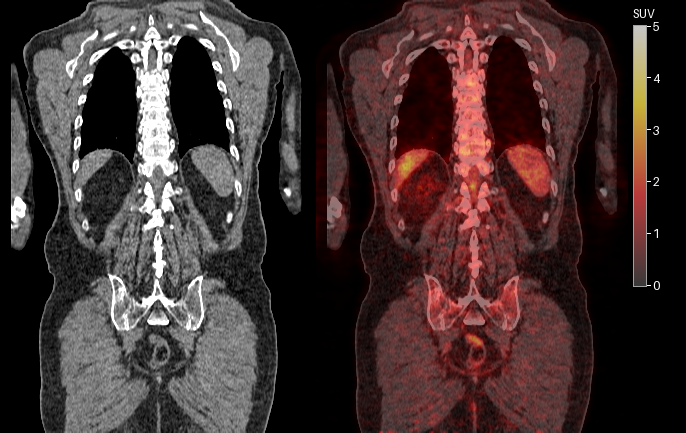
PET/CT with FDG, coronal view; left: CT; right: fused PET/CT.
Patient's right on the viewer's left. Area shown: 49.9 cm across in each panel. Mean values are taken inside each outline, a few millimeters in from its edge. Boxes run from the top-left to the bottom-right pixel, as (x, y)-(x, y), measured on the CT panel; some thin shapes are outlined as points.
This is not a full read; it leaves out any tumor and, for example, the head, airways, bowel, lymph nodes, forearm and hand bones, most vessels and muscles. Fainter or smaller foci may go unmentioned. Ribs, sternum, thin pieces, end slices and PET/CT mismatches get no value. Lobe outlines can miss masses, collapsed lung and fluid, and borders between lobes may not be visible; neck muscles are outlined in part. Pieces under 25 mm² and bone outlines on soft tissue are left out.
The plane lies in the back part of the trunk.
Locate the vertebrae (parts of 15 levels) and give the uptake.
At (149, 15)-(152, 25) and (168, 24)-(170, 27) and (131, 28)-(134, 31) and (144, 28)-(158, 40) and (153, 39)-(168, 50) and (134, 41)-(150, 53) and (141, 52)-(147, 70) and (157, 52)-(161, 70) and (141, 73)-(162, 89) and (141, 90)-(165, 108) and (141, 109)-(166, 125) and (141, 124)-(168, 141) and (143, 141)-(168, 160) and (143, 159)-(170, 175) and (144, 182)-(152, 196) and (161, 182)-(174, 211) and (139, 199)-(149, 213) and (166, 199)-(172, 211) and (150, 201)-(153, 209) and (131, 206)-(134, 209) and (147, 210)-(162, 228) and (141, 225)-(145, 230) and (154, 231)-(160, 246) and (153, 247)-(165, 265) and (155, 264)-(162, 276); SUVmean 1.8.
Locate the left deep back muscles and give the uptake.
At (164, 204)-(199, 295) and (155, 9)-(173, 35); SUVmean 0.7.
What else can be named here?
Left ilium: (183, 276)-(203, 329); SUVmean 1.4
Left gluteus maximus: (169, 296)-(254, 432); SUVmean 0.6
Right lower lobe: (80, 56)-(135, 160); SUVmean 0.5
Left scapula: outline (200, 13) (214, 24) (226, 37) (231, 48) (237, 52) (238, 63) (234, 70) (227, 41) (223, 36) (217, 35) (212, 25) (202, 20); SUVmean 1.0
Left humerus: (286, 189)-(288, 194)
Left gluteus medius: (204, 277)-(224, 295)
Liver: (77, 150)-(111, 183); SUVmean 2.5
Right gluteus medius: (94, 276)-(111, 303); SUVmean 0.6
Spleen: (191, 146)-(232, 196); SUVmean 1.9
Right gluteus maximus: (61, 296)-(144, 432); SUVmean 0.6
Left upper lobe: (178, 37)-(194, 50)
Right ilium: (108, 274)-(129, 329); SUVmean 1.4
Sacrum: outline (157, 285) (167, 300) (171, 300) (173, 304) (181, 302) (181, 310) (187, 319) (187, 329) (176, 320) (159, 299) (155, 299) (133, 327) (127, 329) (127, 319) (134, 308) (133, 300) (140, 304) (143, 298) (146, 300) (152, 295) (154, 287) and (147, 311)-(168, 323); SUVmean 1.1
Right upper lobe: (94, 49)-(121, 74)
Left ribs: (188, 24)-(195, 29) and (168, 36)-(180, 44) and (200, 39)-(213, 50) and (163, 52)-(171, 63) and (212, 62)-(220, 72) and (162, 69)-(168, 81) and (218, 81)-(225, 93) and (163, 84)-(168, 95) and (223, 99)-(229, 108) and (226, 118)-(232, 130) and (166, 122)-(170, 130) and (169, 139)-(173, 151) and (230, 144)-(237, 158) and (172, 163)-(176, 170) and (235, 180)-(240, 194) and (227, 212)-(231, 222)
Right deep back muscles: (116, 221)-(152, 293) and (126, 11)-(147, 36); SUVmean 0.7
Right humerus: (10, 195)-(25, 222); SUVmean 0.5
Right ribs: (105, 34)-(114, 38) and (115, 39)-(133, 48) and (90, 49)-(107, 65) and (131, 52)-(140, 63) and (136, 67)-(142, 80) and (83, 75)-(92, 85) and (136, 86)-(140, 96) and (79, 96)-(85, 104) and (75, 116)-(81, 128) and (139, 126)-(141, 132) and (74, 137)-(79, 149) and (138, 142)-(141, 153) and (73, 159)-(78, 171) and (138, 165)-(142, 173) and (76, 189)-(79, 200) and (82, 219)-(87, 228)
Right scapula: outline (94, 32) (96, 32) (94, 38) (84, 43) (82, 51) (73, 67) (72, 76) (69, 76) (66, 72) (67, 62) (78, 55) (83, 41) (87, 37) (92, 36); SUVmean 1.0
Left lower lobe: (171, 41)-(228, 155); SUVmean 0.5